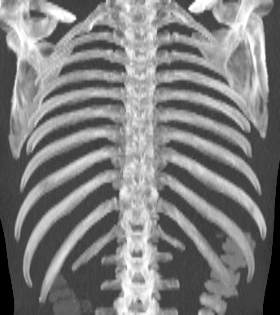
Thick-slab coronal CT projection of the posterior ribs.
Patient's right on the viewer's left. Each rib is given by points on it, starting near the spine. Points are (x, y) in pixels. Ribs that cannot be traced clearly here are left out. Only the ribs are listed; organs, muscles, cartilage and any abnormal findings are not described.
Right 1st rib: (107, 9)
Left 1st rib: (166, 7) (187, 14)
Right 2nd rib: (109, 21)
Left 2nd rib: (167, 19) (209, 33)
Right 3rd rib: (111, 36)
Left 3rd rib: (169, 39) (190, 41)
Right 4th rib: (112, 55) (91, 54) (70, 59)
Left 4th rib: (170, 56) (191, 58) (212, 69)
Right 5th rib: (111, 75) (91, 74) (70, 77)
Left 5th rib: (170, 75) (191, 76) (211, 82)
Right 6th rib: (111, 91) (90, 92) (69, 98)
Left 6th rib: (169, 94) (190, 95) (210, 103)
Right 7th rib: (110, 112) (89, 113) (68, 118)
Left 7th rib: (168, 114) (189, 117) (210, 125)
Right 8th rib: (110, 132) (89, 134) (68, 142)
Left 8th rib: (168, 133) (189, 138) (210, 148)
Right 9th rib: (110, 152) (89, 160) (67, 172)
Left 9th rib: (168, 154) (189, 164) (209, 177)
Right 10th rib: (109, 175) (88, 187) (66, 204)
Left 10th rib: (167, 179) (187, 194) (208, 210)
Right 11th rib: (108, 206) (87, 222) (66, 247)
Left 11th rib: (166, 208) (187, 226) (208, 252)
Right 12th rib: (108, 237) (87, 254)
Left 12th rib: (166, 237)